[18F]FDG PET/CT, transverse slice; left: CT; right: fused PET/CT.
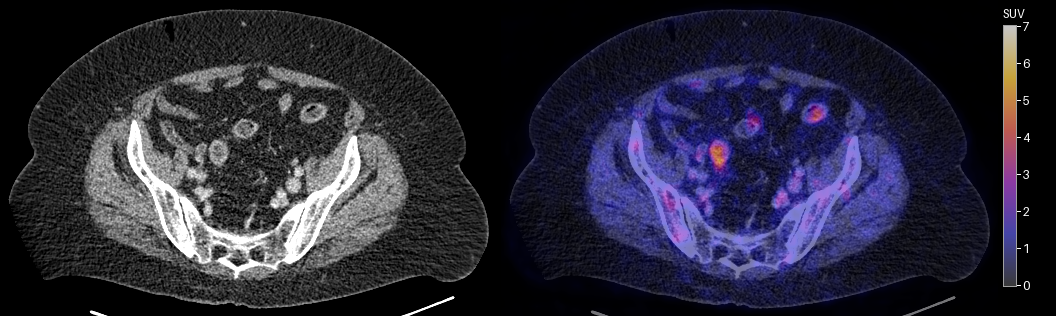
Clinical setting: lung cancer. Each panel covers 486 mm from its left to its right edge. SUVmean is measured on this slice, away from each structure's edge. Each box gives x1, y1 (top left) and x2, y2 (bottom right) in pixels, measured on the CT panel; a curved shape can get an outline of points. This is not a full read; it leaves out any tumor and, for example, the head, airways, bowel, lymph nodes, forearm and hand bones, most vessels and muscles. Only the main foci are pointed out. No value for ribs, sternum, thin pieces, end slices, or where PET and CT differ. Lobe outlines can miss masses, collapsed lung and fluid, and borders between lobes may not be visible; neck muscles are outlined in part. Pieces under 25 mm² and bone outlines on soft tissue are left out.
The slice passes through the pelvis.
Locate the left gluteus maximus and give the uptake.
Outline 380,219 390,219 391,226 368,245 317,268 303,268 304,261 329,242 345,238; SUVmean 0.9.
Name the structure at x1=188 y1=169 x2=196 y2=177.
Right iliac artery.
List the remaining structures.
Left deep back muscles: x1=248 y1=269 x2=267 y2=277
Left ilium: outline 354,136 359,155 356,177 330,205 310,248 289,263 291,239 300,223 301,204 311,193 327,187 337,177; SUVmean 1.6
Sacrum: outline 183,199 191,202 206,226 217,232 248,238 276,229 283,216 299,205 299,220 288,241 288,260 280,261 274,269 263,265 249,266 235,277 233,269 217,261 228,252 226,247 212,243 210,261 201,263 189,249 191,232 184,217; SUVmean 1.1
Left gluteus minimus: outline 365,138 379,144 373,172 354,194 340,200 341,193 357,177 360,169 358,142; SUVmean 1.1
Right ilium: outline 132,121 136,121 139,129 146,164 182,199 179,204 188,232 188,255 167,237 151,190 138,177 127,157; SUVmean 1.8
Left iliac artery: x1=295 y1=167 x2=302 y2=175
Left gluteus medius: outline 380,145 385,145 393,153 399,165 404,181 404,194 399,203 387,211 346,226 336,234 323,237 326,222 374,180; SUVmean 1.2
Left iliopsoas: x1=303 y1=130 x2=353 y2=191; SUVmean 1.2
Right gluteus maximus: outline 89,202 134,222 182,253 185,260 164,260 107,234 92,220 87,208; SUVmean 0.9
Left iliac vein: x1=286 y1=176 x2=300 y2=192
Right iliopsoas: x1=141 y1=130 x2=187 y2=184; SUVmean 1.1
Right deep back muscles: x1=204 y1=262 x2=231 y2=277; SUVmean 0.8
Right gluteus medius: x1=86 y1=132 x2=157 y2=225; SUVmean 1.1
Right iliac vein: x1=195 y1=172 x2=205 y2=181
Right gluteus minimus: outline 121,124 126,130 126,158 145,187 145,195 118,168 114,132; SUVmean 0.9